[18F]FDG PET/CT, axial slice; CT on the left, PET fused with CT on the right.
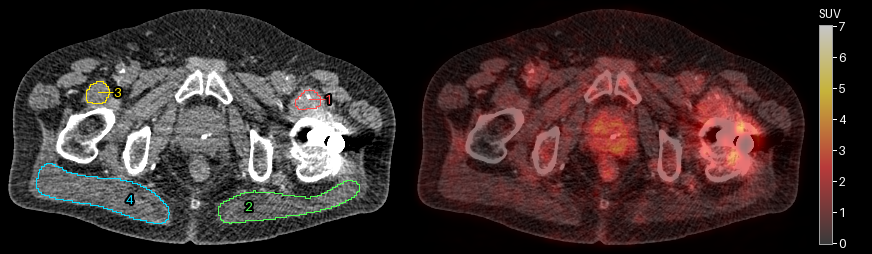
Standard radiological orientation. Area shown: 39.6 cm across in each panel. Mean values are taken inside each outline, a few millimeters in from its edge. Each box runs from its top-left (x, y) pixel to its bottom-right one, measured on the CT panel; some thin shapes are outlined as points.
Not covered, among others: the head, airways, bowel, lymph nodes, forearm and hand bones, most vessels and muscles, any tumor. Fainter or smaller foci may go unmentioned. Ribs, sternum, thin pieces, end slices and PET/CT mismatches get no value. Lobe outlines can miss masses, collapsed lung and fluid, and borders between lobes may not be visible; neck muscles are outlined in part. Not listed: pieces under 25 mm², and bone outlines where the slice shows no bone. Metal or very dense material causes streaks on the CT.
The slice passes through the pelvis.
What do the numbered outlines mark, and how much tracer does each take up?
1: left iliopsoas muscle, mean SUV 2.0
2: left gluteus maximus, mean SUV 0.7
3: right iliopsoas muscle, mean SUV 0.9
4: right gluteus maximus, mean SUV 0.8
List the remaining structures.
Left ischium: (249, 130) to (272, 182); mean SUV 1.3
Left pubis: (206, 70) to (231, 105); mean SUV 1.8
Right ischium: (123, 126) to (149, 174); mean SUV 1.4
Right pubis: (175, 70) to (202, 102); mean SUV 1.5
Coccyx or lowest sacrum: (192, 200) to (199, 208)
Left femur: (290, 116) to (347, 182); mean SUV 2.0
Right femur: (56, 107) to (115, 163); mean SUV 0.5